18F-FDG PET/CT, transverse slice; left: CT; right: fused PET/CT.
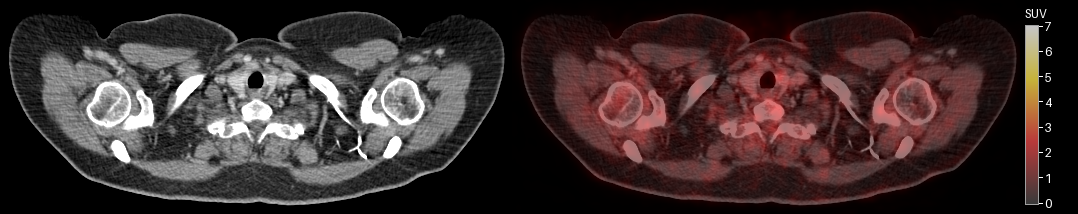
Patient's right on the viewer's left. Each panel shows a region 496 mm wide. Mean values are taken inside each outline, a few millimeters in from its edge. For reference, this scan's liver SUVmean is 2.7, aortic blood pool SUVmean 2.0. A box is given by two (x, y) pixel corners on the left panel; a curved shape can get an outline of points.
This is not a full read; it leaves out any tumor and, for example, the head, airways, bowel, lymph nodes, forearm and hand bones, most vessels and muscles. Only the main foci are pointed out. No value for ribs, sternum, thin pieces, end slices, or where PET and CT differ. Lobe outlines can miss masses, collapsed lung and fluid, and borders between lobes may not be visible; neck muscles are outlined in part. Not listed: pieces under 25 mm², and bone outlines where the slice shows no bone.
Lower neck and top of the chest.
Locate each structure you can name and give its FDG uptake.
On this slice:
- Left thyroid lobe: (268, 74)-(277, 90)
- Right thyroid lobe: (228, 72)-(247, 97); SUVmean 1.4, below the liver
- Left deep back muscles: (262, 136)-(289, 163); SUVmean 1.1
- Right deep back muscles: (220, 136)-(249, 162); SUVmean 1.2
- Left clavicle: outline (313, 76) (324, 78) (334, 86) (344, 108) (345, 117) (312, 82); SUVmean 0.8
- Right clavicle: outline (195, 76) (201, 76) (199, 83) (171, 111) (178, 88) (186, 80); SUVmean 1.2
- Left humerus: (381, 78)-(423, 125); SUVmean 1.0
- Right humerus: (87, 82)-(130, 128); SUVmean 1.3
- Left scapula: (360, 90)-(391, 127) and (384, 136)-(402, 157); SUVmean 1.4
- Right scapula: (120, 91)-(153, 130) and (110, 140)-(128, 161); SUVmean 1.4
- Vertebrae (parts of two levels): (241, 100)-(271, 119) and (220, 123)-(247, 137) and (266, 123)-(296, 137) and (257, 129)-(274, 142); SUVmean 1.7
- Right rib: (208, 122)-(223, 132)
- Left rib: (294, 124)-(303, 132)